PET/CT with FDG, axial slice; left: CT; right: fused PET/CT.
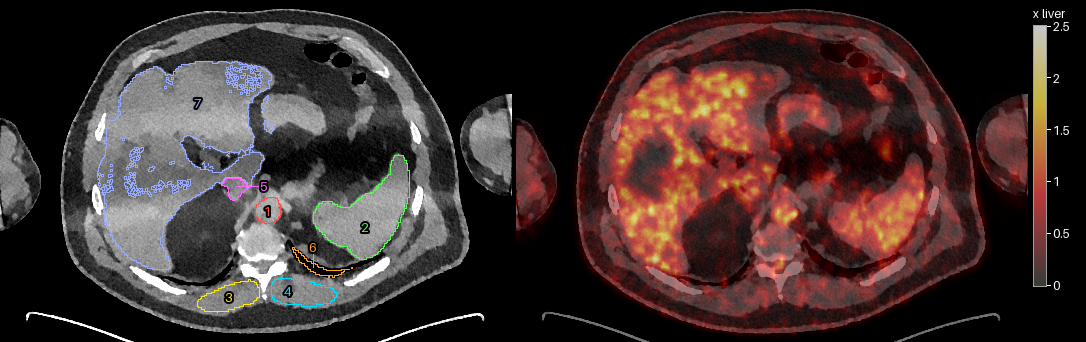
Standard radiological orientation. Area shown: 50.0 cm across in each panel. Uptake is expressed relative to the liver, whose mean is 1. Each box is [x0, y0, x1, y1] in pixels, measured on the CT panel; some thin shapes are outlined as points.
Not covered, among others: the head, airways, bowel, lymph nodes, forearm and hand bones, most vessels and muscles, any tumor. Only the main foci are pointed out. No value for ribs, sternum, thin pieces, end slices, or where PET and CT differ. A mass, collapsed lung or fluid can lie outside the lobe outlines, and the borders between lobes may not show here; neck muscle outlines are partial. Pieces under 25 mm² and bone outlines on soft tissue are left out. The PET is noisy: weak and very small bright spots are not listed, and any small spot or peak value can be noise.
Level of the lung bases and upper abdomen.
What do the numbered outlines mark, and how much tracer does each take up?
1: aorta, about 1.2 x liver
2: spleen, about 1.0 x liver
3: right paraspinal muscles, about 0.4 x liver
4: left paraspinal muscles, about 0.4 x liver
5: IVC, about 1.0 x liver
6: lower lobe of the left lung
7: liver, mean uptake on this slice 1.1 times the whole liver's mean
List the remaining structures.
Lower lobe of the right lung: [209, 266, 229, 283]
Stomach with its contents: [261, 92, 323, 133] and [285, 186, 311, 196]; about 0.6 x liver
Portal or splenic vein: [204, 157, 220, 171]
Vertebrae (parts of two levels): [249, 226, 268, 232] and [270, 261, 284, 271] and [242, 264, 255, 271] and [242, 269, 284, 292]
Right ribs: [95, 113, 105, 140] and [92, 185, 102, 214] and outline 131,267 139,268 147,275 154,276 167,285 185,292 175,294 161,289 144,280
Left ribs: [377, 67, 388, 77] and [411, 122, 420, 143] and [412, 187, 422, 214] and outline 386,258 388,258 387,266 380,271 356,283 345,284 381,259